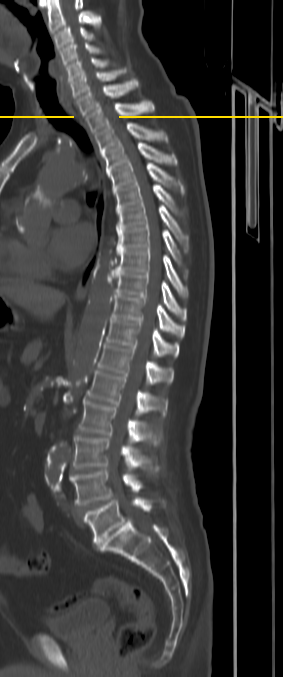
Sagittal CT along the spine; the yellow line, broken over the vertebra, marks the level of the next picture.
The line crosses the T1 vertebral body.
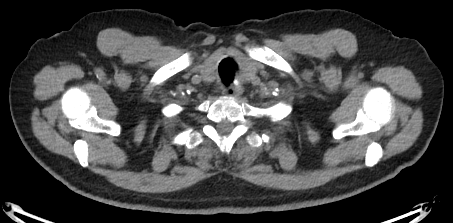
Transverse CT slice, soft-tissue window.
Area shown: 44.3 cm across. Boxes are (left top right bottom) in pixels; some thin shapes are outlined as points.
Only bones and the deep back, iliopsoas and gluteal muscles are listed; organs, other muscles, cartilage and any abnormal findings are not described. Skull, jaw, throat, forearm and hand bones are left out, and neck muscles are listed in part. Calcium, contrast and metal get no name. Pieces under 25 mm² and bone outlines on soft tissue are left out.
| Structure | Location |
|---|---|
| T1 vertebra | (203 101 249 154) |
| part of T2 | (186 132 201 147) and (248 135 260 145) |
| left 1st rib | (245 104 290 121) |
| left 2nd rib | (261 135 267 140) |
| right 1st rib | (163 105 182 116) and (198 103 208 110) |
| right 2nd rib | (175 130 190 143) |
| left clavicle | (249 48 292 74) |
| right clavicle | (151 55 188 86) |
| left humerus | (361 87 395 126) |
| right humerus | (61 87 92 121) |
| left scapula | (333 109 380 138) and (366 143 382 164) |
| right scapula | (70 106 119 135) and (73 140 87 165) |
| left deep back muscles | (230 141 259 170) |
| right deep back muscles | (187 141 217 170) |